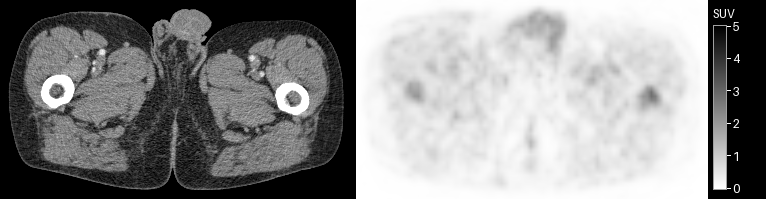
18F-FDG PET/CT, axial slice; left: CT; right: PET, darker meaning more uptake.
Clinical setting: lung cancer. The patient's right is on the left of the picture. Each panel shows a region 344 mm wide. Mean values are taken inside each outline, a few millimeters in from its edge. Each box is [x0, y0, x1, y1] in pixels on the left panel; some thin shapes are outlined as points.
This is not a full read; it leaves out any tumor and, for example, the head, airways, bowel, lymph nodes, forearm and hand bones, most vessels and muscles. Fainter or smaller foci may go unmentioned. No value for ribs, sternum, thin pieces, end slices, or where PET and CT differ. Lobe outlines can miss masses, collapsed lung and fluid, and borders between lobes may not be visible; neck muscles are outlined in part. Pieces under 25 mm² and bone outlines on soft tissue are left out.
Upper thighs.
[{"structure": "left gluteus maximus", "location": "[220, 124, 308, 174]", "uptake": "SUVmean 0.5"}, {"structure": "right gluteus maximus", "location": "[43, 118, 120, 168]", "uptake": "SUVmean 0.5"}, {"structure": "left femur", "location": "[276, 82, 308, 114]", "uptake": "SUVmean 1.6"}, {"structure": "right femur", "location": "[41, 74, 74, 108]", "uptake": "SUVmean 1.3"}]